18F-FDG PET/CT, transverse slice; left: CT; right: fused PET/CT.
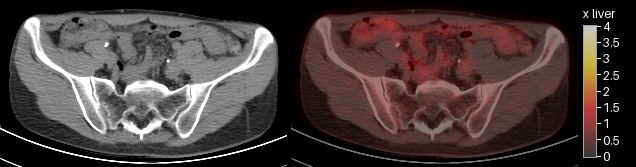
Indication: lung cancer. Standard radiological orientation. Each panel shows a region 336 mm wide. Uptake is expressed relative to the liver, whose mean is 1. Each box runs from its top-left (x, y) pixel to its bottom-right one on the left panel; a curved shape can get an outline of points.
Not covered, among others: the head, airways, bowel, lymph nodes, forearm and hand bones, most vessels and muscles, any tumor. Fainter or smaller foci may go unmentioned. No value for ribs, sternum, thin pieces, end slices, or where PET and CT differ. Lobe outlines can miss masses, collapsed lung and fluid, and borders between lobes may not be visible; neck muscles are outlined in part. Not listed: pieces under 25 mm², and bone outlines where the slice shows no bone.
Pelvis.
The left iliac artery is at (173, 43) to (179, 48). The right iliac artery is at (103, 42) to (108, 47). Left iliac vein: (167, 61) to (180, 76). Right iliac vein: (105, 52) to (115, 64). Left deep back muscles, (148, 130) to (172, 143), mean uptake 0.3 times the liver's. The right deep back muscles are at (108, 129) to (136, 143), mean uptake 0.3 times the liver's. Left gluteus maximus, (195, 108) to (238, 138), mean uptake 0.3 times the liver's. Right gluteus maximus, outline (40, 99) (72, 112) (99, 138) (86, 136) (47, 114) (37, 103), mean uptake 0.3 times the liver's. The left gluteus medius is at outline (269, 53) (273, 56) (274, 67) (258, 92) (225, 104) (208, 114) (203, 113) (218, 86) (252, 70), mean uptake 0.3 times the liver's. Right gluteus medius (15, 49) to (77, 109): mean uptake 0.4 times the liver's. The right gluteus minimus is at (27, 38) to (46, 67). The left iliopsoas is at (175, 42) to (251, 81), mean uptake 0.3 times the liver's. The right iliopsoas is at (42, 39) to (105, 75), mean uptake 0.4 times the liver's. Left ilium, outline (258, 28) (267, 30) (272, 41) (254, 64) (226, 76) (211, 88) (195, 126) (187, 136) (182, 137) (175, 123) (190, 103) (190, 86) (210, 82) (244, 63) (253, 52), mean uptake 0.4 times the liver's. Right ilium, outline (31, 18) (39, 21) (39, 43) (43, 52) (74, 75) (89, 78) (91, 95) (105, 125) (103, 132) (95, 129) (86, 119) (71, 82) (36, 54) (32, 39) (24, 26), mean uptake 0.5 times the liver's. The sacrum is at (91, 78) to (189, 138), mean uptake 0.4 times the liver's.